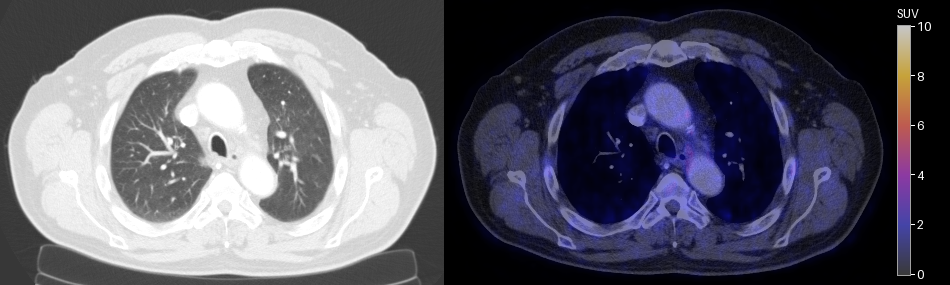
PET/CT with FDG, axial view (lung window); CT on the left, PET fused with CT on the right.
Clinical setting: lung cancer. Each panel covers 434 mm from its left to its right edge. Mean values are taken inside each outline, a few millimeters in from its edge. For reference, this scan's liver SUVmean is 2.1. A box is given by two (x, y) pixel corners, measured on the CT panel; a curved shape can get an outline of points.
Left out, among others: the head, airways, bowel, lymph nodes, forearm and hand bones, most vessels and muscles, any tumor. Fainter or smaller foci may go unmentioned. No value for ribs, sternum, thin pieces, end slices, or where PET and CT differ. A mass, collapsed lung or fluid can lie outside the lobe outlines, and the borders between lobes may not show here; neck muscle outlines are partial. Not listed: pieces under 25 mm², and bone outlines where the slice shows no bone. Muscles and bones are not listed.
Chest.
Lower lobe of the left lung: (259, 198)-(309, 222). The upper lobe of the left lung is at (248, 63)-(333, 213), mean SUV 0.6, well below the liver. Upper lobe of the right lung (111, 69)-(212, 223): mean SUV 0.6, well below the liver. Aorta (197, 83)-(242, 128) and (239, 155)-(273, 194): mean SUV 1.6, below the liver.